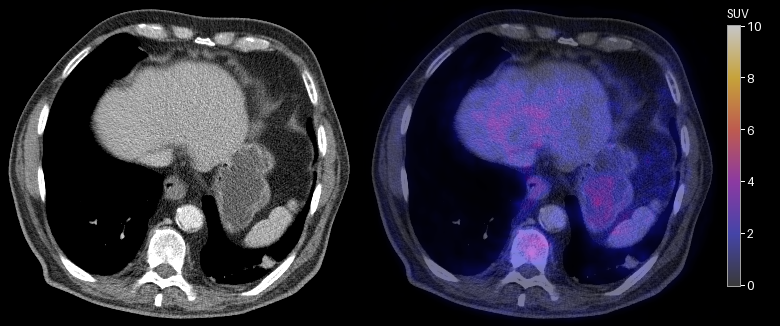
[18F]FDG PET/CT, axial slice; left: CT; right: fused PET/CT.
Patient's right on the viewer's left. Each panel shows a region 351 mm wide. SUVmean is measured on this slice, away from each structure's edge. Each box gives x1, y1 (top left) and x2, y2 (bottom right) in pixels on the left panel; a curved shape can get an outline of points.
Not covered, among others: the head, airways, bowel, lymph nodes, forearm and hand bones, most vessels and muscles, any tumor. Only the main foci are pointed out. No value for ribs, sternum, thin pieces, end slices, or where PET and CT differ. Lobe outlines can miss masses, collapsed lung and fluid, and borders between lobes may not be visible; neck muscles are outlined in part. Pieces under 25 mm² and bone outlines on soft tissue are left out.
Lower chest and upper abdomen.
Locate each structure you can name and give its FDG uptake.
| Structure | Location | Uptake |
|---|---|---|
| liver | x1=96 y1=63 x2=247 y2=172 | SUVmean 2.0 |
| left lower lobe | outline 205,196 212,197 227,238 237,247 248,250 267,248 277,242 310,199 300,235 292,249 260,278 240,286 227,286 210,281 202,267 202,248 210,236 202,207 | SUVmean 0.6 |
| right lower lobe | x1=42 y1=119 x2=160 y2=275 | SUVmean 0.3 |
| right middle lobe | outline 116,34 129,34 144,55 137,58 124,75 111,78 104,85 87,118 44,139 51,108 65,80 85,57 | SUVmean 0.4 |
| left upper lobe | x1=307 y1=119 x2=312 y2=133 | - |
| spleen | x1=245 y1=200 x2=295 y2=246 | SUVmean 2.2 |
| stomach | x1=214 y1=143 x2=272 y2=230 | SUVmean 2.3; within 1 cm of its outline or inside it: peak SUV 4.3 in this picture |
| aorta | x1=176 y1=205 x2=203 y2=230 | SUVmean 1.5 |
| inferior vena cava | x1=139 y1=148 x2=173 y2=167 | SUVmean 2.2 |
| left deep back muscles | x1=165 y1=290 x2=218 y2=309 | SUVmean 0.6 |
| right deep back muscles | x1=111 y1=283 x2=155 y2=302 | SUVmean 0.6 |
| sternum | x1=196 y1=38 x2=213 y2=44 | - |
| vertebrae (parts of two levels) | x1=133 y1=230 x2=195 y2=299 and x1=156 y1=294 x2=161 y2=306 | SUVmean 2.8 |
| right ribs | x1=62 y1=49 x2=87 y2=76 and x1=39 y1=106 x2=47 y2=133 and x1=39 y1=170 x2=44 y2=201 and x1=62 y1=259 x2=95 y2=281 | - |
| left ribs | x1=304 y1=73 x2=317 y2=104 and x1=318 y1=126 x2=324 y2=155 and x1=311 y1=186 x2=320 y2=215 and outline 290,257 292,257 292,261 289,266 264,289 252,295 241,295 258,287 262,280 277,270 | - |